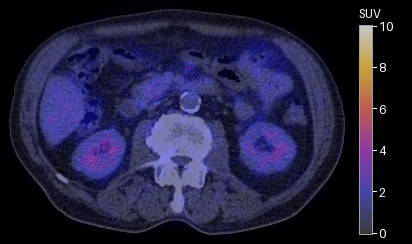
18F-FDG PET/CT, axial view; PET fused with CT.
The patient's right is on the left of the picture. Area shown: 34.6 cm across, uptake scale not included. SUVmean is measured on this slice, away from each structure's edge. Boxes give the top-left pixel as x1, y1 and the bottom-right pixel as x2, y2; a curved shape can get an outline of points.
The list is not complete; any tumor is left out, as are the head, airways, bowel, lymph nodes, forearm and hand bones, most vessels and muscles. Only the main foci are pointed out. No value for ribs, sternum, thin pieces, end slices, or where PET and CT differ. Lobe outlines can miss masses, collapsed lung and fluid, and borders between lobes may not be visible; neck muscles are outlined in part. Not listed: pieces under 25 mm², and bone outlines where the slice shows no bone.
The slice passes through the abdomen.
[{"structure": "left kidney", "location": "x1=239 y1=123 x2=295 y2=172", "uptake": "SUVmean 2.3"}, {"structure": "right kidney", "location": "x1=71 y1=129 x2=124 y2=177", "uptake": "SUVmean 2.5"}, {"structure": "liver", "location": "x1=39 y1=75 x2=84 y2=145", "uptake": "SUVmean 2.0"}, {"structure": "pancreas", "location": "x1=131 y1=76 x2=167 y2=100", "uptake": "SUVmean 2.0"}, {"structure": "aorta", "location": "x1=179 y1=92 x2=200 y2=111", "uptake": "SUVmean 1.5"}, {"structure": "inferior vena cava", "location": "x1=148 y1=103 x2=158 y2=109"}, {"structure": "left deep back muscles", "location": "x1=187 y1=180 x2=255 y2=220", "uptake": "SUVmean 0.7"}, {"structure": "right deep back muscles", "location": "x1=101 y1=176 x2=169 y2=219", "uptake": "SUVmean 0.7"}, {"structure": "left psoas", "location": "x1=211 y1=123 x2=227 y2=166", "uptake": "SUVmean 1.1"}, {"structure": "right psoas", "location": "x1=131 y1=123 x2=149 y2=163", "uptake": "SUVmean 0.9"}, {"structure": "vertebrae (parts of two levels)", "location": "x1=141 y1=115 x2=210 y2=186 and x1=165 y1=169 x2=183 y2=211 and x1=182 y1=170 x2=194 y2=185", "uptake": "SUVmean 1.3"}, {"structure": "right rib", "location": "x1=56 y1=173 x2=66 y2=182"}]